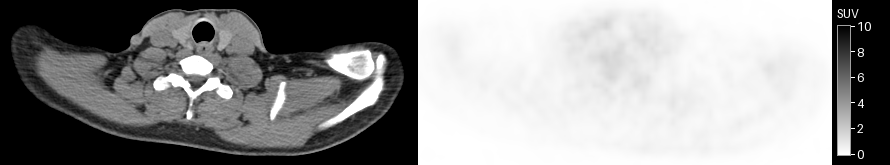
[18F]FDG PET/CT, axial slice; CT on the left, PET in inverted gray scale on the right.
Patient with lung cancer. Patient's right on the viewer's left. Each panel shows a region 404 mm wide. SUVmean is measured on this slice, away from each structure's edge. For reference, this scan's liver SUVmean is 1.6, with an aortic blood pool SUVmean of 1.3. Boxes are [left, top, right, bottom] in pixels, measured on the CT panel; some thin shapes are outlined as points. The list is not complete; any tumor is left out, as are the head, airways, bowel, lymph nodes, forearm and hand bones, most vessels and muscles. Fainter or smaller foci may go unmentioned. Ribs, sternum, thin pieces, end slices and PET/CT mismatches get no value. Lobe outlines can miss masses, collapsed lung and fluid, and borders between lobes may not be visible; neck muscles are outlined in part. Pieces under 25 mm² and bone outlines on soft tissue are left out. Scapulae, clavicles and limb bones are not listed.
Lower neck.
[{"structure": "left paraspinal muscles (part)", "location": "[198, 94, 229, 124]", "uptake": "mean SUV 0.5"}, {"structure": "right paraspinal muscles (part)", "location": "[153, 90, 184, 117]", "uptake": "mean SUV 0.6"}, {"structure": "vertebrae (parts of two levels)", "location": "[179, 56, 211, 74] and [154, 75, 181, 89] and outline 215,78 218,79 216,86 200,92 191,101 191,105 189,105 191,98 185,89 182,86 174,86 171,82 171,79 182,79 188,84 188,88 195,92 204,86 206,81 211,83 and [217, 83, 231, 98] and [186, 110, 190, 118]", "uptake": "mean SUV 1.4"}]